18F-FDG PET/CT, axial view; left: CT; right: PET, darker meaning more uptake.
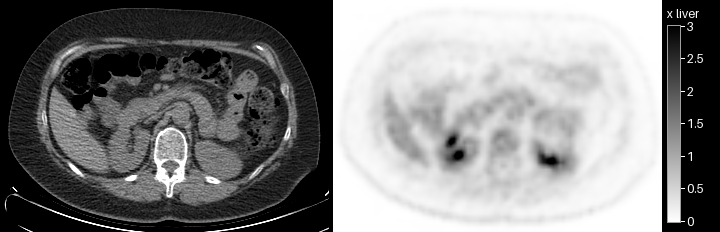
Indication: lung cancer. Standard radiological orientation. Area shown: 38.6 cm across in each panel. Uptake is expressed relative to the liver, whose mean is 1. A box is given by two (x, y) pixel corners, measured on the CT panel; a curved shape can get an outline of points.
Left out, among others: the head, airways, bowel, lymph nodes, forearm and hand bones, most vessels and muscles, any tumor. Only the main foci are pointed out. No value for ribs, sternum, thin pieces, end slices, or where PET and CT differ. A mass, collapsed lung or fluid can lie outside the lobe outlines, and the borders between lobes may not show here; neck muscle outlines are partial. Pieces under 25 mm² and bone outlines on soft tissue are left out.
Abdominal level.
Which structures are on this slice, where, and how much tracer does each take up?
Anatomy and uptake:
- Left kidney: (195, 140)-(240, 177); mean uptake 1.8 times the liver's
- Right kidney: (109, 128)-(149, 171); mean uptake 1.9 times the liver's
- Liver: (49, 88)-(108, 171); here 0.9 times the whole liver's mean
- Pancreas: (130, 98)-(156, 114); mean uptake 0.8 times the liver's
- Aorta: (171, 102)-(189, 123); mean uptake 1.0 times the liver's
- Inferior vena cava: (144, 115)-(154, 123)
- Left deep back muscles: (175, 176)-(226, 202); mean uptake 0.4 times the liver's
- Right deep back muscles: (112, 175)-(163, 199); mean uptake 0.5 times the liver's
- Vertebrae (parts of two levels): (154, 128)-(186, 180) and (159, 175)-(180, 196); mean uptake 1.1 times the liver's
- Right ribs: (42, 112)-(46, 124) and (68, 162)-(81, 175) and (125, 176)-(135, 180)
- Left ribs: (281, 86)-(288, 97) and (284, 127)-(290, 139) and (250, 165)-(262, 178) and (206, 177)-(220, 183)
Increased uptake in or close to the left kidney lies at (206, 153)-(226, 166); peak over 3 x liver, where the scale ends. On PET there is increased uptake at (113, 134)-(123, 147) and (114, 149)-(131, 161), in or next to the right kidney (highest among them: peak over 3 x liver, where the scale ends).